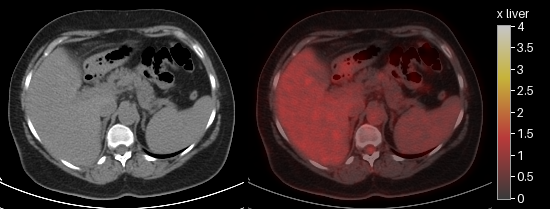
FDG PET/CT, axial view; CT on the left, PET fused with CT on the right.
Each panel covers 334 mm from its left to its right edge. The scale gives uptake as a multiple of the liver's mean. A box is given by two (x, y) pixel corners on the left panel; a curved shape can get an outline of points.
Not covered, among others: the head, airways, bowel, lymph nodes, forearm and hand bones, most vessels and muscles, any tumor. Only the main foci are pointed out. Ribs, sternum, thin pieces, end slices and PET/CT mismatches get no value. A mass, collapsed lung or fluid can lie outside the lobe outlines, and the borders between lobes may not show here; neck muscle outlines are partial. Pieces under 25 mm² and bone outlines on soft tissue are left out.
Abdomen.
The left adrenal is at (141, 113)-(145, 129). Right adrenal: (101, 116)-(109, 138). The liver is at (29, 47)-(115, 164) and (86, 70)-(97, 73), here 1.0 times the whole liver's mean. The lower lobe of the left lung is at (153, 154)-(172, 157). Pancreas, outline (120, 68) (126, 68) (146, 80) (156, 98) (167, 98) (175, 107) (154, 104) (151, 108) (145, 108) (142, 94) (132, 84) (110, 84) (109, 75), about 0.5 x liver. The spleen is at (145, 95)-(212, 153), about 0.7 x liver. Stomach with its contents, (83, 45)-(134, 72), about 0.6 x liver. The aorta is at (118, 104)-(137, 124), about 0.8 x liver. The IVC is at (99, 101)-(116, 116), about 0.8 x liver. The portal or splenic vein is at (82, 84)-(109, 96) and (136, 91)-(145, 107). Left paraspinal muscles, (127, 157)-(162, 176), about 0.3 x liver. The right paraspinal muscles are at (88, 161)-(120, 182), about 0.4 x liver. The vertebrae (parts of two levels) are at (108, 125)-(131, 137) and (121, 141)-(131, 145) and (110, 143)-(118, 145) and (115, 153)-(130, 165). The right ribs are at (26, 72)-(30, 86) and (28, 119)-(39, 140) and (97, 157)-(104, 163) and (61, 160)-(78, 169). Left ribs at (194, 46)-(203, 57) and (210, 74)-(214, 88) and (207, 110)-(214, 127) and (182, 145)-(193, 154) and (144, 156)-(155, 160).